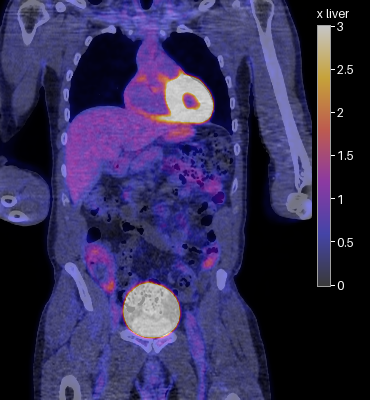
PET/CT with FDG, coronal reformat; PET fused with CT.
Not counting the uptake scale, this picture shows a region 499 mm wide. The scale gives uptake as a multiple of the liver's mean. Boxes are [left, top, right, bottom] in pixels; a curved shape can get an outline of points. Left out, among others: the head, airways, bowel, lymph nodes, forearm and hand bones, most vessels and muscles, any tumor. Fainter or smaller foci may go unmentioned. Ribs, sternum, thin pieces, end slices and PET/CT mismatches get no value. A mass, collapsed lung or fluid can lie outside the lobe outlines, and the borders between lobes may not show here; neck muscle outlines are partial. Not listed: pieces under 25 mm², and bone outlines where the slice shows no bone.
The plane lies in the front part of the trunk.
[{"structure": "urinary bladder", "location": "[132, 318, 170, 336]", "uptake": "peak over 3 x liver, where the scale ends"}, {"structure": "gallbladder", "location": "[103, 164, 108, 173]"}, {"structure": "liver", "location": "[65, 107, 174, 210]", "uptake": "mean uptake on this slice 1.0 times the whole liver's mean"}, {"structure": "left lower lobe", "location": "[216, 119, 225, 126]"}, {"structure": "right lower lobe", "location": "[70, 117, 72, 121]"}, {"structure": "right middle lobe", "location": "[68, 75, 132, 116]", "uptake": "mean uptake 0.2 times the liver's"}, {"structure": "left upper lobe", "location": "outline 174,34 193,35 198,38 205,45 209,55 216,60 223,78 226,94 228,95 230,131 225,128 226,126 221,118 219,121 216,119 215,124 211,121 215,108 210,92 199,81 189,77 166,53 163,45", "uptake": "mean uptake 0.2 times the liver's"}, {"structure": "right upper lobe", "location": "[72, 34, 140, 80]", "uptake": "mean uptake 0.1 times the liver's"}, {"structure": "pancreas", "location": "[130, 148, 162, 173] and [122, 180, 142, 191]", "uptake": "mean uptake 0.8 times the liver's"}, {"structure": "stomach", "location": "[164, 126, 195, 144]", "uptake": "mean uptake 1.3 times the liver's"}, {"structure": "myocardium", "location": "[166, 79, 212, 122]", "uptake": "over 3 x liver, where the scale ends"}, {"structure": "right atrium", "location": "[124, 73, 151, 112]", "uptake": "mean uptake 1.0 times the liver's"}, {"structure": "left ventricle", "location": "[178, 85, 206, 116]", "uptake": "over 3 x liver, where the scale ends"}, {"structure": "right ventricle", "location": "[141, 91, 180, 121]", "uptake": "mean uptake 1.4 times the liver's"}, {"structure": "aorta", "location": "[136, 41, 160, 90]", "uptake": "mean uptake 1.0 times the liver's"}, {"structure": "left external iliac or femoral artery", "location": "[185, 311, 196, 329]"}, {"structure": "left femoral artery", "location": "[196, 334, 201, 346]"}, {"structure": "right iliac artery", "location": "[110, 295, 114, 304]"}, {"structure": "left external iliac or femoral vein", "location": "[183, 318, 195, 345]", "uptake": "mean uptake 0.7 times the liver's"}, {"structure": "right external iliac or femoral vein", "location": "[113, 305, 121, 321]"}, {"structure": "main pulmonary artery", "location": "[155, 54, 180, 83]", "uptake": "mean uptake 0.9 times the liver's"}, {"structure": "right gluteus medius", "location": "[46, 286, 65, 333]", "uptake": "mean uptake 0.3 times the liver's"}, {"structure": "right gluteus minimus", "location": "[66, 275, 78, 320]", "uptake": "mean uptake 0.5 times the liver's"}, {"structure": "left iliopsoas", "location": "[196, 281, 217, 343]", "uptake": "mean uptake 0.3 times the liver's"}, {"structure": "right iliopsoas", "location": "[84, 278, 111, 324] and [76, 338, 98, 367]", "uptake": "mean uptake 0.4 times the liver's"}, {"structure": "left pubic bone", "location": "[153, 333, 175, 352]", "uptake": "mean uptake 0.8 times the liver's"}, {"structure": "left ilium", "location": "[216, 268, 226, 289]", "uptake": "mean uptake 0.5 times the liver's"}, {"structure": "right ilium", "location": "outline 68,262 75,265 83,281 91,303 91,310 87,310 83,304 76,281 65,270 65,264", "uptake": "mean uptake 0.5 times the liver's"}, {"structure": "right pubic bone", "location": "[121, 330, 151, 352]", "uptake": "mean uptake 0.6 times the liver's"}, {"structure": "left clavicle", "location": "[199, 0, 213, 9] and [161, 29, 164, 34]"}, {"structure": "right clavicle", "location": "[65, 0, 84, 8]", "uptake": "mean uptake 0.4 times the liver's"}, {"structure": "left femur", "location": "[225, 393, 239, 399]"}, {"structure": "right femur", "location": "[59, 374, 79, 399]", "uptake": "mean uptake 0.2 times the liver's"}, {"structure": "left humerus", "location": "outline 250,0 270,0 273,4 273,12 270,19 270,36 274,55 281,73 291,116 310,167 310,184 303,185 301,188 307,198 296,207 291,207 288,203 288,196 296,191 291,151 264,58 257,23 249,9", "uptake": "mean uptake 0.3 times the liver's"}, {"structure": "right humerus", "location": "[17, 0, 48, 44]", "uptake": "mean uptake 0.2 times the liver's"}, {"structure": "left scapula", "location": "[232, 0, 238, 6]"}, {"structure": "right scapula", "location": "[55, 1, 64, 12]", "uptake": "mean uptake 0.4 times the liver's"}, {"structure": "right ribs", "location": "[102, 26, 115, 33] and [85, 37, 91, 44] and [74, 54, 79, 63] and [66, 70, 72, 80] and [63, 89, 67, 100] and [65, 108, 69, 121] and [62, 133, 65, 144] and [62, 166, 64, 176] and [63, 195, 68, 204]"}, {"structure": "left ribs", "location": "[176, 26, 191, 33] and [204, 37, 209, 46] and [218, 56, 222, 66] and [225, 76, 229, 87] and [230, 98, 234, 109] and [232, 120, 236, 131] and [235, 144, 238, 154] and [232, 179, 236, 192]"}]
Increased uptake in or close to the urinary bladder lies at [122, 283, 179, 337]; peak over 3 x liver, where the scale ends. The bladder's area of uptake on PET is larger than its outline on the CT.